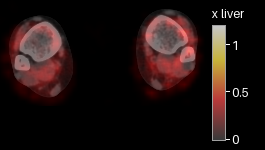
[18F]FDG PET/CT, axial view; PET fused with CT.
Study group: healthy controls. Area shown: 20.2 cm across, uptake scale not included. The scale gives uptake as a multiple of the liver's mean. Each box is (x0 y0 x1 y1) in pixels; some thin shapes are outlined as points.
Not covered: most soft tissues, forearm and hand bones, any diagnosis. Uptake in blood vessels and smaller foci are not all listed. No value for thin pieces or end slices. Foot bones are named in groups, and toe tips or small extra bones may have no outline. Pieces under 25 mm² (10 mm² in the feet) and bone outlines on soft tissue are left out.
Lower legs.
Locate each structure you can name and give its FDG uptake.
Outlined structures:
Left fibula: (180 46 194 62)
Right fibula: (15 54 29 70)
Left tibia: (146 15 187 54); mean uptake 0.1 times the liver's
Right tibia: (20 22 61 61); mean uptake 0.1 times the liver's